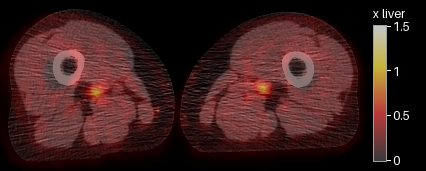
18F-FDG PET/CT, axial view; PET fused with CT.
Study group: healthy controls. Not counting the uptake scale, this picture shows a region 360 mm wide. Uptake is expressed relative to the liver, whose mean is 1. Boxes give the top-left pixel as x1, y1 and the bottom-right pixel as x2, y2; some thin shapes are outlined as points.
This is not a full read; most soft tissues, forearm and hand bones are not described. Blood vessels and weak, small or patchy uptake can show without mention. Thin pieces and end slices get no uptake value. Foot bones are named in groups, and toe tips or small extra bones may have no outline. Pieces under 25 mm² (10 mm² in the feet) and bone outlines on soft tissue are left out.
Thighs.
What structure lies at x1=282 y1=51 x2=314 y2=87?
Left femur, about 0.1 x liver.
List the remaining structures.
Right femur: x1=52 y1=49 x2=84 y2=85; about 0.2 x liver